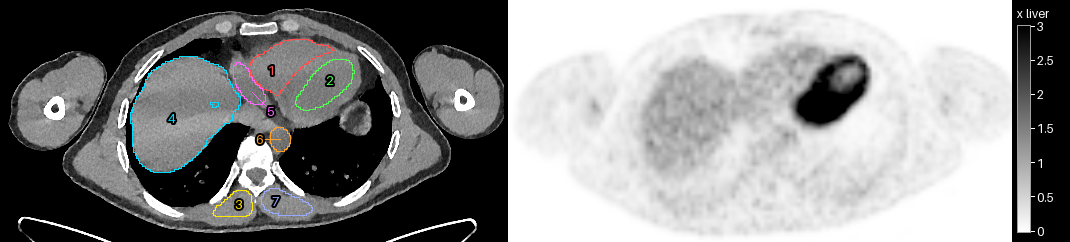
FDG PET/CT, axial slice; CT on the left, PET in inverted gray scale on the right.
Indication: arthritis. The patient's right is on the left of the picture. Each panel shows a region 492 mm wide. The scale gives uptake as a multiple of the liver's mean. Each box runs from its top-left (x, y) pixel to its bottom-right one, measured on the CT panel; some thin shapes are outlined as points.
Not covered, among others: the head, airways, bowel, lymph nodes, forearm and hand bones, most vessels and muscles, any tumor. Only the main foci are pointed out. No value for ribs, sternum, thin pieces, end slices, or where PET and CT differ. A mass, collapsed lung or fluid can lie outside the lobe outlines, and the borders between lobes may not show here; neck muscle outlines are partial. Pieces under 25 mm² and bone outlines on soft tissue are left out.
Level of the lung bases and upper abdomen.
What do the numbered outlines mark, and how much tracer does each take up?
1: right ventricle, mean uptake 0.9 times the liver's
2: left ventricle, mean uptake 2.4 times the liver's
3: right deep back muscles, mean uptake 0.3 times the liver's
4: liver, here 1.0 times the whole liver's mean
5: right atrium, mean uptake 0.9 times the liver's
6: aorta, mean uptake 0.9 times the liver's
7: left deep back muscles, mean uptake 0.3 times the liver's
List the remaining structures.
Left lower lobe: (279, 109) to (392, 197); mean uptake 0.3 times the liver's
Right lower lobe: outline (127, 119) (132, 157) (141, 169) (155, 176) (174, 175) (189, 167) (228, 126) (241, 124) (249, 128) (238, 144) (227, 177) (215, 194) (193, 206) (170, 206) (142, 186) (128, 160) (125, 148); mean uptake 0.4 times the liver's
Right middle lobe: outline (194, 38) (205, 40) (213, 38) (215, 43) (198, 51) (173, 55) (156, 63) (162, 56) (184, 46)
Left upper lobe: (367, 79) to (392, 112)
Myocardium: outline (332, 51) (343, 51) (357, 60) (359, 87) (329, 118) (319, 123) (296, 123) (281, 109) (278, 96) (304, 65); mean uptake 2.4 times the liver's
Inferior vena cava: (233, 106) to (263, 125); mean uptake 0.7 times the liver's
Left humerus: (454, 89) to (475, 111); mean uptake 0.2 times the liver's
Right humerus: (44, 96) to (64, 120); mean uptake 0.1 times the liver's
Sternum: (240, 22) to (277, 34)
Vertebrae (parts of two levels): (237, 136) to (275, 183) and (250, 187) to (264, 195)
Right ribs: (135, 51) to (162, 81) and (118, 99) to (128, 127) and (118, 142) to (128, 172) and outline (235, 164) (239, 171) (227, 194) (220, 200) (207, 205) (223, 186) and (144, 193) to (182, 216)
Left ribs: (358, 47) to (383, 72) and (390, 91) to (399, 116) and (387, 131) to (399, 158) and outline (275, 163) (305, 193) (306, 197) (302, 197) (286, 187) (273, 172) and (333, 182) to (369, 206)